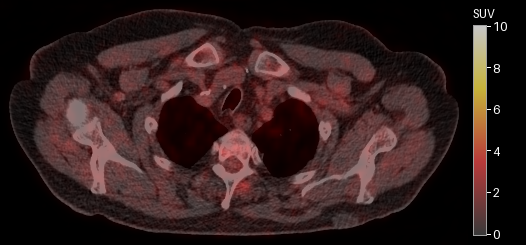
18F-FDG PET/CT, axial view; PET fused with CT.
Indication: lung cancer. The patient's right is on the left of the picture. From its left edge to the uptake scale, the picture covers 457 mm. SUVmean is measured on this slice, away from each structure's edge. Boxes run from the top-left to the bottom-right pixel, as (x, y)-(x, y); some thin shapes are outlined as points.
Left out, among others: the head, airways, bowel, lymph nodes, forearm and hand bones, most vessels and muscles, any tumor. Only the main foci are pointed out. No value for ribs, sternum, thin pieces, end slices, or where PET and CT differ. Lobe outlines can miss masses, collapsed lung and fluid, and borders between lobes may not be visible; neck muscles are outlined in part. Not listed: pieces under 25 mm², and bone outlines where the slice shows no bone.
Lower neck and top of the chest.
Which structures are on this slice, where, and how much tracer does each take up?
Left lower lobe at (264, 153)-(305, 175). Left upper lobe, (253, 101)-(317, 161), SUVmean 0.7. Right upper lobe (158, 98)-(225, 164): SUVmean 0.6. The left deep back muscles are at (235, 178)-(266, 204), SUVmean 1.4. Right deep back muscles (192, 173)-(225, 203): SUVmean 0.8. The left clavicle is at (255, 52)-(290, 75), SUVmean 1.4. The right clavicle is at (183, 44)-(218, 66), SUVmean 1.6. Right humerus, (65, 99)-(90, 128), SUVmean 0.6. The left scapula is at outline (382, 128) (392, 131) (396, 142) (391, 149) (374, 158) (375, 169) (367, 186) (371, 201) (357, 201) (360, 181) (355, 174) (342, 180) (327, 179) (303, 191) (314, 181) (347, 171) (357, 162) (372, 136), SUVmean 1.2. Right scapula, outline (91, 117) (98, 119) (102, 133) (118, 154) (141, 170) (108, 162) (104, 168) (103, 193) (91, 189) (91, 147) (73, 136) (74, 129), SUVmean 1.2. Vertebrae (parts of two levels) (221, 130)-(249, 141) and outline (224, 142) (246, 145) (249, 148) (248, 166) (255, 171) (234, 185) (228, 207) (223, 206) (226, 182) (216, 174) (213, 165) (222, 165) (227, 173) (237, 173) (244, 165) (235, 155) (219, 160) (219, 148): SUVmean 1.9. Right ribs: (161, 82)-(182, 101) and (146, 118)-(157, 132) and (212, 144)-(217, 152) and (155, 156)-(171, 169). The left ribs are at (289, 87)-(309, 103) and (320, 122)-(329, 140) and (252, 148)-(260, 163) and (293, 171)-(314, 183).